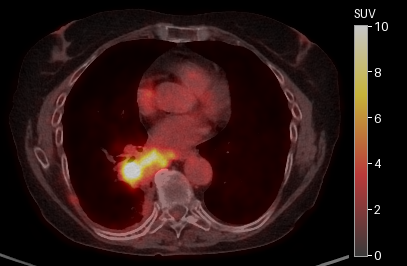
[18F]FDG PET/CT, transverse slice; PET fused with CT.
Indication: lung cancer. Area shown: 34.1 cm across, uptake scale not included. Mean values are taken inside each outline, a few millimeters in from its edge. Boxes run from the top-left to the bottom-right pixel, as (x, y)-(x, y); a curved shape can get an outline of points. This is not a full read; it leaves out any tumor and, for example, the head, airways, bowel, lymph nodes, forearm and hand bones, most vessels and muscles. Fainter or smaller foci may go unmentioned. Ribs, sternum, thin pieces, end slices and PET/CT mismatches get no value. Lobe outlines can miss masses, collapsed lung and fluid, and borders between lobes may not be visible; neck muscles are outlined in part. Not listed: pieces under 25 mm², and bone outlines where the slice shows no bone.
Thoracic level.
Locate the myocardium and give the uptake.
At (199, 79)-(231, 116); SUVmean about 1.6.
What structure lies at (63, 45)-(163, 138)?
Right middle lobe, SUVmean about 0.5.
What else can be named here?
Right deep back muscles: (143, 228)-(173, 244); SUVmean about 1.1
Aorta: (155, 82)-(187, 110) and (184, 155)-(213, 184); SUVmean about 2.4
Sternum: (164, 26)-(199, 42)
Right scapula: (35, 148)-(48, 167)
Left deep back muscles: (183, 227)-(220, 243); SUVmean about 0.9
Right atrium: (135, 77)-(153, 114); SUVmean about 2.8
Left atrium: (154, 113)-(205, 147); SUVmean about 2.3
Right upper lobe: (120, 40)-(170, 47)
Right ribs: (68, 63)-(88, 85) and (56, 95)-(64, 111) and (53, 112)-(60, 125) and (55, 128)-(62, 146) and (62, 156)-(69, 189) and outline (155, 204) (159, 206) (158, 215) (145, 233) (128, 239) (112, 239) (99, 233) (125, 234) (137, 229) (152, 214)
Left upper lobe: (189, 42)-(287, 133); SUVmean about 0.5
Vertebrae (parts of two levels): (156, 172)-(176, 206) and outline (189, 191) (192, 211) (208, 226) (209, 228) (206, 230) (183, 218) (186, 208) (181, 202) (186, 200) and (159, 210)-(171, 220) and (170, 223)-(186, 235)
Right ventricle: (172, 61)-(211, 93); SUVmean about 1.9
Right lower lobe: (64, 128)-(146, 228); SUVmean about 0.7
Left ribs: (270, 66)-(283, 84) and (285, 92)-(293, 104) and (292, 104)-(301, 119) and (290, 125)-(296, 142) and (283, 155)-(291, 185) and outline (198, 203) (211, 219) (226, 226) (244, 226) (267, 217) (261, 225) (251, 230) (227, 231) (207, 223) (195, 209)
Left lower lobe: (198, 108)-(290, 222); SUVmean about 0.8
A focus of increased uptake lies in the chest, right of the midline, next to the right lower lobe, at (120, 147)-(175, 187); peak over SUV 10, where the scale ends.